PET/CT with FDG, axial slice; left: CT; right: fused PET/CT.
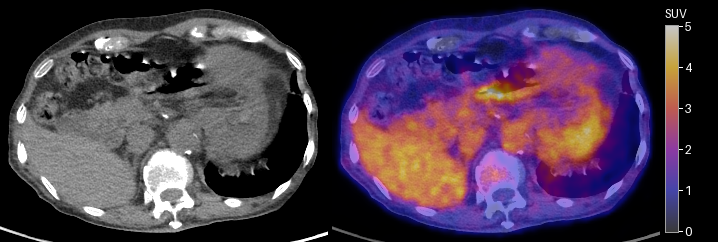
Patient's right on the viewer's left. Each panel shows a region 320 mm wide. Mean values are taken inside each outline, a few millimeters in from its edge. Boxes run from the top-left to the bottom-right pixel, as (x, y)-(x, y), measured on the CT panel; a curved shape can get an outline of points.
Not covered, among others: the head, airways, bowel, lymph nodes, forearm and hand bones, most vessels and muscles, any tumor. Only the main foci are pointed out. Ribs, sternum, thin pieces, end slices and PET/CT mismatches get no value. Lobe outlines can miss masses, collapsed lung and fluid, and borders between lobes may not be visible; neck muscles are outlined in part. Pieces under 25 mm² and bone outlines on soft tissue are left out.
Level of the lung bases and upper abdomen.
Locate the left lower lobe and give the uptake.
Outline (290, 95) (302, 101) (306, 126) (305, 149) (291, 176) (257, 196) (216, 193) (207, 185) (204, 169) (207, 166) (242, 169) (262, 158) (278, 140); SUVmean 1.4, well below the liver.
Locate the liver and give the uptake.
At (24, 118)-(135, 205) and (216, 69)-(243, 83); SUVmean 3.5.
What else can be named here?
Vertebrae (parts of two levels): (144, 152)-(185, 217) and (181, 193)-(192, 205) and (159, 203)-(190, 214) and (171, 221)-(180, 227); SUVmean 2.2
Pancreas: (104, 97)-(146, 122); SUVmean 2.8, below the liver
Right adrenal gland: (124, 147)-(143, 172)
Right ribs: (35, 60)-(51, 77) and (17, 106)-(24, 122) and (18, 144)-(25, 162) and (42, 178)-(57, 198) and (145, 193)-(151, 202) and (84, 207)-(103, 215)
Stomach: (184, 66)-(269, 156); SUVmean 3.0, similar to the liver
Right deep back muscles: (118, 209)-(166, 223); SUVmean 1.3
Left deep back muscles: (184, 198)-(228, 221); SUVmean 1.4
Aorta: (167, 124)-(200, 152); SUVmean 3.1, similar to the liver
Inferior vena cava: (127, 124)-(154, 148); SUVmean 3.1, similar to the liver
Left ribs: (253, 32)-(263, 41) and (288, 54)-(300, 69) and (304, 95)-(311, 113) and (304, 142)-(313, 164) and (273, 182)-(289, 198) and (225, 199)-(240, 206)